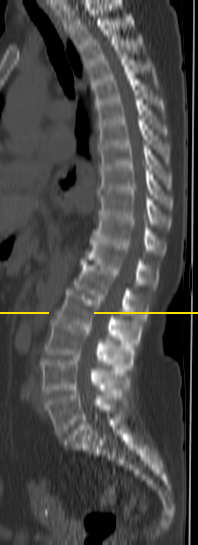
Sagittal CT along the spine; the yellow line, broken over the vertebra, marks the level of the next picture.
The line crosses the L2 vertebral body.
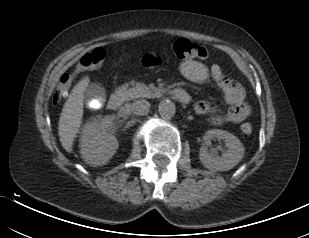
CT, axial slice, soft-tissue window.
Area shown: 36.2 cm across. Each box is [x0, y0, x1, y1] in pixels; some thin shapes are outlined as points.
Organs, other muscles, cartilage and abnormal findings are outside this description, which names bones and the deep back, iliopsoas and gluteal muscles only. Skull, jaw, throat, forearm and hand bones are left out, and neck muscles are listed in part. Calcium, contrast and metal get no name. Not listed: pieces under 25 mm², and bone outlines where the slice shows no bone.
Structures:
- Part of L1: [153, 173, 170, 198] and [147, 169, 156, 180]
- L2 vertebra: [126, 124, 180, 181]
- Left 11th rib: [260, 129, 264, 147]
- Left 12th rib: [234, 166, 243, 176]
- Right 12th rib: [76, 164, 86, 172]
- Left deep back muscles: [165, 179, 217, 208]
- Right deep back muscles: [99, 173, 150, 203]
- Left psoas: [182, 145, 189, 166]
- Right psoas: [132, 141, 140, 157]